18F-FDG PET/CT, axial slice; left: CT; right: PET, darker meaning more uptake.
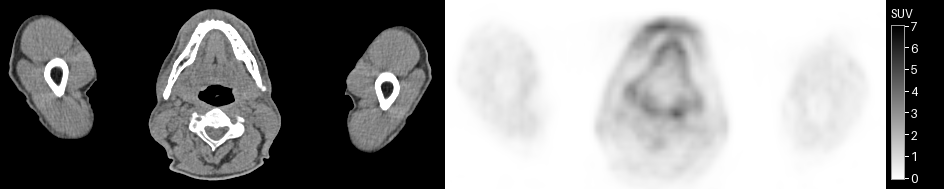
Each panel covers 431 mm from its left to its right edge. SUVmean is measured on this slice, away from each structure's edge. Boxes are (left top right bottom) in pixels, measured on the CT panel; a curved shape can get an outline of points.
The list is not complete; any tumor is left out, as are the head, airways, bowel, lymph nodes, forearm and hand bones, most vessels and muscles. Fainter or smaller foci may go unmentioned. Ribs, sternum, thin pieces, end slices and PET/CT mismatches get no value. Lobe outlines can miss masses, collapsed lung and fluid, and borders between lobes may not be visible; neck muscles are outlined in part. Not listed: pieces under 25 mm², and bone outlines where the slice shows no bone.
Level of the middle cervical spine.
[{"structure": "left humerus", "location": "(375 72 398 109)", "uptake": "mean SUV 0.7"}, {"structure": "right humerus", "location": "(44 57 67 96)", "uptake": "mean SUV 0.5"}, {"structure": "cervical vertebra", "location": "(189 108 243 149)", "uptake": "mean SUV 1.8"}]
A focus of increased uptake lies at the level of the middle of the neck, over 4 cm in front of the spine, near the midline, at (192 20 248 71); SUV up to 4.5 here. Focal uptake at the level of the middle of the neck, left of the midline, next to the spine, at (221 99 254 121): SUV up to 4.5 here. A focus of increased uptake lies at the level of the middle of the neck, right of the midline, in front of the spine, at (180 83 193 102); SUV up to 3.4 here. There is a focus of increased uptake at the level of the middle of the neck, right of the midline, next to the spine (SUV up to 3.4 here), at (194 93 214 115).